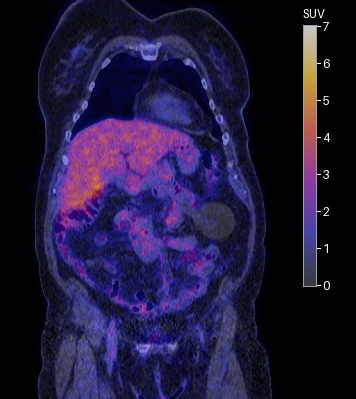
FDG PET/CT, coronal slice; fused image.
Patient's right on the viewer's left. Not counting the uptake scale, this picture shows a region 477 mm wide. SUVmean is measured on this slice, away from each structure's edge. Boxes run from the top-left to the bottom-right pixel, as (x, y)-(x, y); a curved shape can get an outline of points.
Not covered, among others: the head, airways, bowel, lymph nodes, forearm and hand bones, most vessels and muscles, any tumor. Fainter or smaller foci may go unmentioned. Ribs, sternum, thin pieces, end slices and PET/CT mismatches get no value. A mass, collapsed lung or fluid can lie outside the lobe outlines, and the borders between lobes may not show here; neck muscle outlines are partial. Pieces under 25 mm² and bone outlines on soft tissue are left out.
The plane lies in the front part of the trunk.
| Structure | Location | Uptake |
|---|---|---|
| liver | (57, 118)-(191, 211) | SUVmean about 3.1 away from the focus |
| right middle lobe | (72, 84)-(141, 134) | SUVmean about 0.6, well below the liver |
| left upper lobe | outline (170, 60) (177, 60) (183, 66) (191, 67) (195, 71) (202, 89) (204, 90) (204, 95) (207, 97) (207, 106) (210, 113) (212, 114) (216, 125) (219, 127) (219, 134) (221, 135) (221, 139) (212, 134) (213, 118) (205, 113) (202, 105) (192, 95) (191, 92) (178, 87) (174, 83) (170, 83) (166, 77) (162, 76) (159, 72) (158, 69) (161, 64) (163, 64) (164, 62) (169, 62) | SUVmean about 0.5, well below the liver |
| right upper lobe | (95, 54)-(148, 83) | SUVmean about 0.6, well below the liver |
| pancreas | (139, 161)-(174, 188) | SUVmean about 2.0, below the liver |
| stomach | (175, 142)-(199, 173) and (128, 184)-(139, 194) | SUVmean about 2.1, below the liver |
| right ventricle | (146, 92)-(190, 125) | SUVmean about 1.1, well below the liver |
| left femoral artery | (198, 328)-(202, 340) | - |
| right external iliac or femoral artery | (107, 320)-(113, 355) | - |
| right femoral vein | (112, 330)-(117, 351) | - |
| portal and splenic vein | (122, 148)-(130, 153) | - |
| right iliopsoas | (81, 300)-(106, 346) | SUVmean about 1.0 |
| left pubic bone near the pubic tubercle | (168, 345)-(175, 349) | - |
| right pubic bone near the pubic tubercle | (136, 345)-(149, 351) | - |
| sternum | (139, 43)-(158, 59) | - |
| right ribs | (102, 60)-(110, 68) and (89, 82)-(94, 91) and (81, 101)-(86, 110) and (73, 114)-(78, 121) and (65, 131)-(70, 139) and (62, 155)-(66, 162) | - |
| left ribs | (187, 60)-(194, 68) and (201, 81)-(205, 89) and (209, 99)-(213, 110) and (215, 116)-(221, 123) and (222, 133)-(228, 143) | - |
Focal uptake in the liver, at (94, 185)-(98, 188): peak SUV 4.9 in this picture.